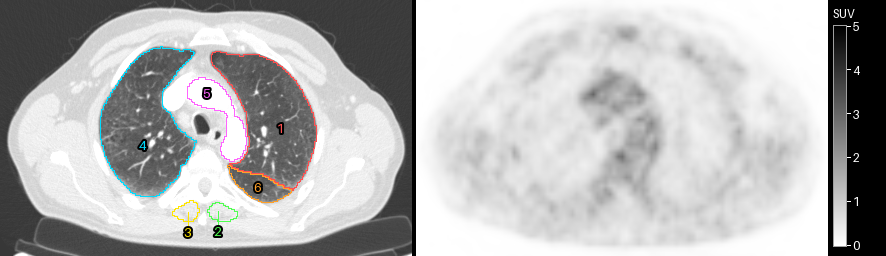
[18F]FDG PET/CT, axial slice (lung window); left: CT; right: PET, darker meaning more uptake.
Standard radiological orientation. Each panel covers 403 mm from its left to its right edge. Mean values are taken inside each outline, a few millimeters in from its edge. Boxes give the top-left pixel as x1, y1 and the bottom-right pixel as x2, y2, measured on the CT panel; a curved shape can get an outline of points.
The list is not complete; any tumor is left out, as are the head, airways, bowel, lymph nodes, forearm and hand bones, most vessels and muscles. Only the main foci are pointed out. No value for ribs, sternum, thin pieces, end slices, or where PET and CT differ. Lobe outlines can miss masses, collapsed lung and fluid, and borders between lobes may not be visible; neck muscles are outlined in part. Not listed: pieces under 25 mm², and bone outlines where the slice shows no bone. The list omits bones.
Chest.
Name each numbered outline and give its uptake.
1: left upper lobe, SUVmean 0.5
2: left deep back muscles, SUVmean 0.7
3: right deep back muscles, SUVmean 0.9
4: right upper lobe, SUVmean 0.5
5: aorta, SUVmean 1.7
6: left lower lobe, SUVmean 0.6